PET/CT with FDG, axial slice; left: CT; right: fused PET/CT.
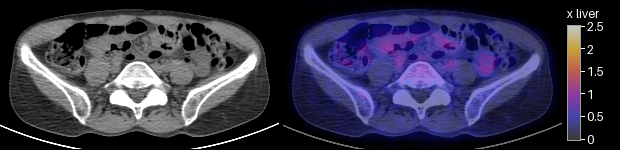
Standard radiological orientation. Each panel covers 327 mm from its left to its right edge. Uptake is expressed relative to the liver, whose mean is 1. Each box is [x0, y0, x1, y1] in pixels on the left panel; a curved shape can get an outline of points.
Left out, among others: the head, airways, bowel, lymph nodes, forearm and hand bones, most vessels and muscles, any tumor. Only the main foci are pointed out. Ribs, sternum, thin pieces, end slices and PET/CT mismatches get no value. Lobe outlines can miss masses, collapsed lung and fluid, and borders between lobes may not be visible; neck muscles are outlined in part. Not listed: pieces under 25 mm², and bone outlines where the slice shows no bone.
Level of the iliac crests.
The left iliac artery is at [163, 61, 167, 68]. Right iliac artery: [112, 55, 120, 62]. The left iliac vein is at [150, 63, 165, 73]. The right iliac vein is at [111, 63, 119, 72]. The left paraspinal muscles are at [143, 107, 180, 131], about 0.3 x liver. Right paraspinal muscles [91, 101, 133, 131]: about 0.3 x liver. Left gluteus medius outline 237,80 241,80 242,84 232,96 208,110 202,110 202,106 212,95: about 0.3 x liver. Right gluteus medius, outline 33,73 44,78 63,94 69,105 67,110 36,85 31,76, about 0.3 x liver. The left psoas muscle is at [166, 61, 191, 83], about 0.3 x liver. The left iliacus muscle is at [200, 78, 212, 84]. Right psoas muscle [85, 57, 109, 83]: about 0.4 x liver. Left iliac bone outline 250,56 256,58 253,68 209,95 199,106 195,118 186,124 182,107 189,93 236,70: about 0.5 x liver. The right iliac bone is at outline 22,46 28,47 33,56 60,80 86,95 90,108 83,123 74,115 66,95 22,60, about 0.5 x liver. Vertebra, [105, 62, 161, 87] and outline 151,93 159,97 162,103 145,106 138,118 129,106 113,102 116,97 123,94 133,103 139,104, about 0.7 x liver.